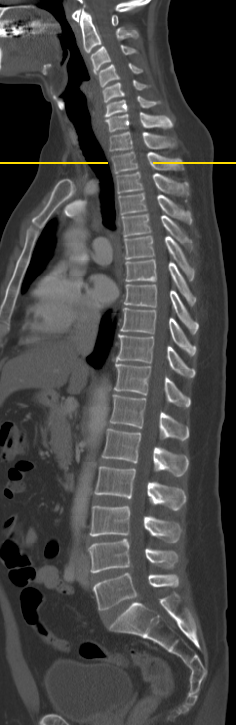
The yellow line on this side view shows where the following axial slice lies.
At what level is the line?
The slice is at T2.
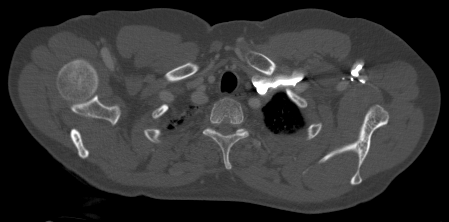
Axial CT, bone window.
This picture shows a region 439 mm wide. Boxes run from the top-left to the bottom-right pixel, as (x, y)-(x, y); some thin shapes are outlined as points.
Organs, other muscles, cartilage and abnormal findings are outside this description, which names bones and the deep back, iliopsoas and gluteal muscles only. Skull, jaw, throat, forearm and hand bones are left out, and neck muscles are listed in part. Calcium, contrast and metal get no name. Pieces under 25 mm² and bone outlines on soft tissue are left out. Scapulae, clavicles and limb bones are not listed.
| Structure | Location |
|---|---|
| T2 vertebra | (210, 98)-(243, 123) and outline (205, 129) (215, 130) (222, 135) (232, 135) (237, 130) (247, 132) (246, 137) (239, 138) (230, 146) (227, 153) (229, 169) (225, 168) (221, 146) (202, 132) |
| left 1st rib | (287, 87)-(306, 108) |
| left 2nd rib | (307, 124)-(320, 138) |
| right 1st rib | (153, 104)-(167, 118) |
| right 2nd rib | (145, 129)-(159, 141) |
| left deep back muscles | (233, 142)-(266, 168) |
| right deep back muscles | (184, 138)-(220, 168) |